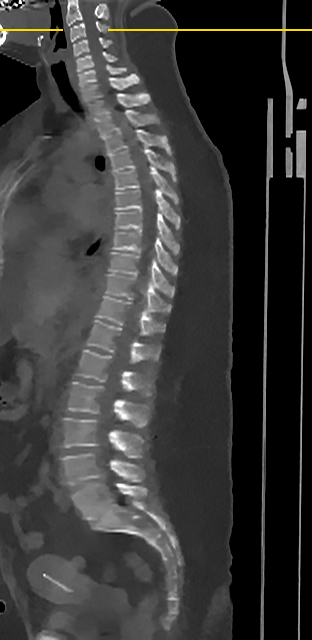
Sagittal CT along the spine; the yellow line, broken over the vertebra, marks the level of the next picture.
The slice is at C3.
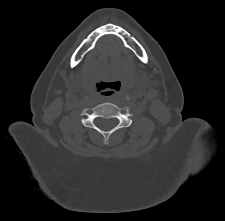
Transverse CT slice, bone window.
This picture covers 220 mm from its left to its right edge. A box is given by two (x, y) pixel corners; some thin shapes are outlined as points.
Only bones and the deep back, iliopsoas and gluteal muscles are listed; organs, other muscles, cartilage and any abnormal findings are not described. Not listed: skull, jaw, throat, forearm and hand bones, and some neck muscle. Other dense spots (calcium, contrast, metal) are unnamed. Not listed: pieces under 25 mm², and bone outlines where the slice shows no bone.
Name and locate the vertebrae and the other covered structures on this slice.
| Structure | Location |
|---|---|
| C3 vertebra | (82, 103)-(133, 143) and (80, 109)-(87, 114) |